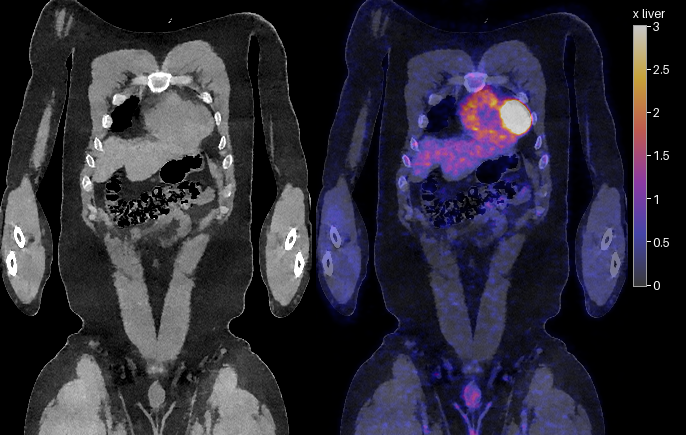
PET/CT with FDG, coronal view; CT on the left, PET fused with CT on the right.
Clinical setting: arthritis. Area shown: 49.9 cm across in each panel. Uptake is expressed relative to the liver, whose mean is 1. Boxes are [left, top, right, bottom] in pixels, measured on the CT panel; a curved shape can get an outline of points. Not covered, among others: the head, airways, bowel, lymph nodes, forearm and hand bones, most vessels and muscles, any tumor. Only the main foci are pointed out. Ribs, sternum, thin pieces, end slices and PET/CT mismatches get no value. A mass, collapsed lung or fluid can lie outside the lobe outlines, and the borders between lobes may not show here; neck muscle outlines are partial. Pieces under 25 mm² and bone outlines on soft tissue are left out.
The plane lies in the front part of the trunk.
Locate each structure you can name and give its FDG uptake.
[{"structure": "liver", "location": "[93, 136, 193, 180]", "uptake": "mean uptake on this slice 1.0 times the whole liver's mean"}, {"structure": "right middle lobe", "location": "[112, 96, 137, 129]", "uptake": "mean uptake 0.2 times the liver's"}, {"structure": "stomach", "location": "[159, 151, 203, 183]", "uptake": "mean uptake 0.2 times the liver's"}, {"structure": "myocardium", "location": "[192, 106, 212, 134]", "uptake": "peak above 3 times the liver's mean, the top of the scale"}, {"structure": "right ventricle", "location": "[145, 92, 199, 141]", "uptake": "mean uptake 1.5 times the liver's"}, {"structure": "sternum", "location": "[147, 71, 170, 91]"}, {"structure": "right ribs", "location": "[112, 94, 116, 103] and [102, 115, 107, 126] and [94, 139, 100, 149] and [86, 155, 93, 165] and [82, 176, 90, 188]"}, {"structure": "left ribs", "location": "[204, 92, 211, 101] and [216, 111, 220, 123] and [219, 136, 224, 149] and [223, 155, 231, 168]"}]